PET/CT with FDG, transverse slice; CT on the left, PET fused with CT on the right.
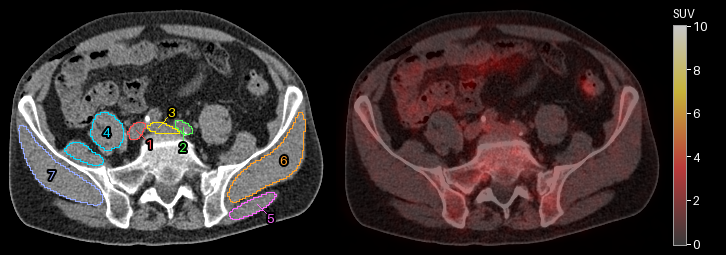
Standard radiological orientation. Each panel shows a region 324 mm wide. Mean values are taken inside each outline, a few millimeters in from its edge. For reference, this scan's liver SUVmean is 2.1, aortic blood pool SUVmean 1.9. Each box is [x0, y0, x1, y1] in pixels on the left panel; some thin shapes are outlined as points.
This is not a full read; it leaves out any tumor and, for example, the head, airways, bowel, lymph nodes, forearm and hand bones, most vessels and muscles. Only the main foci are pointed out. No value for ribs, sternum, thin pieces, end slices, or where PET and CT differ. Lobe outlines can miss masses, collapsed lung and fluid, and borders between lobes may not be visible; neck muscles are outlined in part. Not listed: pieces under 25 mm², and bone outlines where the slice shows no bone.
Pelvis.
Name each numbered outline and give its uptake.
1: right common iliac vein, SUVmean 1.5, below the liver
2: left iliac artery
3: left common iliac vein
4: right psoas and iliacus, SUVmean 0.6
5: left gluteus maximus, SUVmean 0.7
6: left gluteus medius, SUVmean 0.8
7: right gluteus medius, SUVmean 0.7
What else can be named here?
Right common iliac artery: [144, 108, 160, 122]
Left deep back muscles: [176, 202, 200, 228]; SUVmean 1.0
Right deep back muscles: [133, 203, 163, 228]; SUVmean 0.8
Right gluteus maximus: [53, 200, 105, 225]; SUVmean 0.5
Left psoas: [200, 106, 229, 142]; SUVmean 0.7
Left iliopsoas: [223, 132, 257, 161]; SUVmean 0.5
Left iliacus: [266, 99, 282, 136]
Left ilium: outline 289,85 299,89 302,99 288,127 271,147 231,175 223,192 226,213 207,227 204,224 204,200 218,179 218,169 243,162 272,141 283,119 284,95; SUVmean 1.6
Right ilium: outline 27,94 31,95 38,124 52,147 89,168 103,166 112,187 128,197 132,211 126,227 113,224 107,218 106,199 89,175 56,156 32,130 18,107 19,100; SUVmean 1.6
Sacrum: [107, 139, 217, 195] and outline 181,186 191,191 191,198 181,195 172,205 171,215 166,207 154,199 140,201 144,192 152,188 155,195 168,205 175,199; SUVmean 1.8